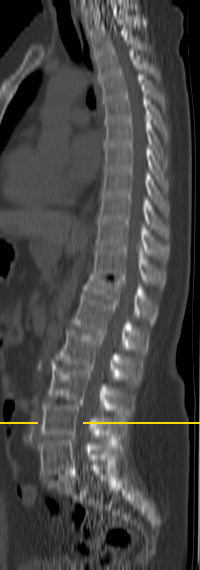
The yellow line on this side view shows where the following axial slice lies.
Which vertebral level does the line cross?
Level: L4.
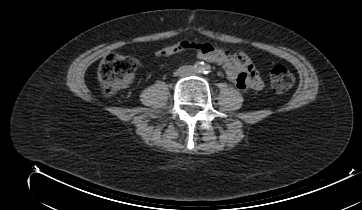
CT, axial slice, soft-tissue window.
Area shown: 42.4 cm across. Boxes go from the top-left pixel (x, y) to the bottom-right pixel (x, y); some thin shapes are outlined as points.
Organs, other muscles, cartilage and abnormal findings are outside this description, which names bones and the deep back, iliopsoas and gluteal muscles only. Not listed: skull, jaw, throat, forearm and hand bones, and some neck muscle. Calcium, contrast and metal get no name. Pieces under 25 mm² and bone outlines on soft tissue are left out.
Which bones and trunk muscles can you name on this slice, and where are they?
[{"structure": "L4 vertebra", "location": "outline (191, 76) (206, 82) (211, 107) (225, 116) (215, 116) (209, 121) (197, 119) (193, 125) (192, 147) (189, 148) (189, 126) (177, 113) (171, 111) (175, 105) (176, 84)"}, {"structure": "left deep back muscles", "location": "(197, 121) to (242, 153)"}, {"structure": "right deep back muscles", "location": "(135, 118) to (186, 151)"}, {"structure": "left psoas", "location": "(217, 84) to (240, 111)"}, {"structure": "right psoas", "location": "(141, 82) to (169, 107)"}]